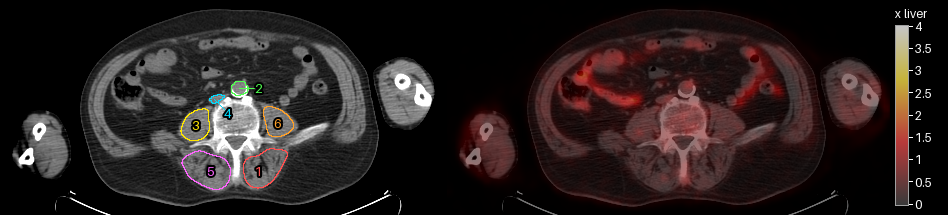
PET/CT with FDG, axial slice; left: CT; right: fused PET/CT.
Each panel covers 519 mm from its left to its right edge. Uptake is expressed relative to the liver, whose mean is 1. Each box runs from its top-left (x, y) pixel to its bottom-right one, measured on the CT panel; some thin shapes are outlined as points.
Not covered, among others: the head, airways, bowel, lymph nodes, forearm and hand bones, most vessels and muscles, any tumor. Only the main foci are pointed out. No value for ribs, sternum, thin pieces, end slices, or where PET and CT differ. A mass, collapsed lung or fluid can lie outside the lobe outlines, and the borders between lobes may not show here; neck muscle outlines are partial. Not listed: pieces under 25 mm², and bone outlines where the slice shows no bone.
Level of the iliac crests.
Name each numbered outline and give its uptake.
1: left deep back muscles, mean uptake 0.3 times the liver's
2: aorta
3: right psoas, mean uptake 0.5 times the liver's
4: inferior vena cava
5: right deep back muscles, mean uptake 0.3 times the liver's
6: left psoas, mean uptake 0.4 times the liver's
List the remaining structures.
Left ilium: outline (322, 124) (327, 125) (322, 130) (301, 141) (298, 142) (295, 140) (302, 131)
Vertebrae (parts of two levels): outline (229, 101) (250, 102) (258, 116) (257, 133) (274, 141) (262, 142) (255, 151) (245, 145) (240, 151) (238, 175) (234, 178) (234, 158) (225, 144) (217, 152) (207, 144) (193, 145) (213, 136) (215, 110) and (221, 147) to (226, 152); mean uptake 0.7 times the liver's